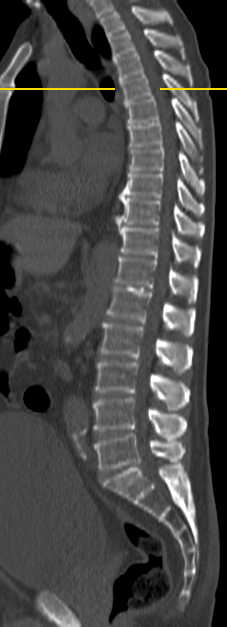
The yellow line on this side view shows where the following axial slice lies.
Level: T5.
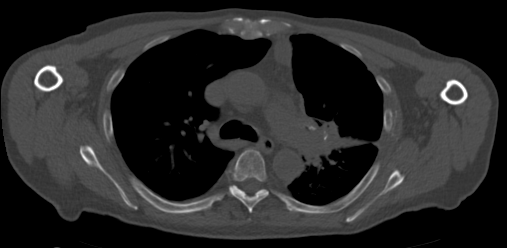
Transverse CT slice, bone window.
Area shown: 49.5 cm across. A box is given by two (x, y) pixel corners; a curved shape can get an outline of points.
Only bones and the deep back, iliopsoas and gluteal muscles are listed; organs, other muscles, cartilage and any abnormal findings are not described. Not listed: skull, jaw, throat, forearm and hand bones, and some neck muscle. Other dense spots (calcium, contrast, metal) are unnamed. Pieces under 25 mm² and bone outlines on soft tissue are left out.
Anatomy:
T5: (234, 149)-(265, 181) and (234, 189)-(268, 211)
Left rib 3: (341, 44)-(360, 57)
Left rib 4: (377, 78)-(390, 92)
Left rib 5: (385, 110)-(394, 131)
Left rib 6: outline (377, 164) (376, 174) (364, 191) (337, 211) (291, 210) (273, 191) (308, 206) (330, 206) (345, 198)
Right rib 3: (143, 36)-(168, 49)
Right rib 4: (107, 70)-(123, 91)
Right rib 5: (103, 113)-(113, 141)
Right rib 6: outline (132, 179) (158, 198) (174, 204) (189, 204) (219, 193) (222, 195) (208, 208) (167, 212) (144, 198)
Sternum: (234, 18)-(268, 37)
Left humerus: (440, 79)-(467, 105)
Right humerus: (34, 65)-(62, 91)
Left scapula: outline (395, 169) (403, 175) (401, 182) (380, 195) (354, 219) (347, 221) (347, 217) (382, 190)
Right scapula: outline (82, 145) (92, 148) (102, 167) (136, 208) (123, 200) (116, 186) (102, 171) (84, 161) (80, 154)
Left paraspinal muscles: (255, 201)-(291, 223)
Right paraspinal muscles: (211, 199)-(243, 221)